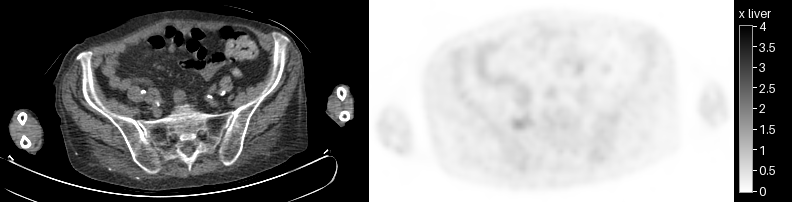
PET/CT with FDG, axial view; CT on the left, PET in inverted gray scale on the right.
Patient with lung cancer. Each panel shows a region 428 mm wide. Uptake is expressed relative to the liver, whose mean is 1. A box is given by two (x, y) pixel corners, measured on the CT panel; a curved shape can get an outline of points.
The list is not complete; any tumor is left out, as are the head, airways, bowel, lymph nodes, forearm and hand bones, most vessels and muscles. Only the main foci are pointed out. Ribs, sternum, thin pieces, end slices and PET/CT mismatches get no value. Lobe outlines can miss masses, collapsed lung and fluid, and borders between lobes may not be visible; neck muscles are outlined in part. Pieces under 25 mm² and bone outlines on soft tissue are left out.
The slice passes through the pelvis.
The left iliac artery is at (217, 91)-(223, 95). Right iliac artery at (142, 90)-(147, 94). The left iliac vein is at (208, 98)-(217, 106). The right iliac vein is at (145, 93)-(154, 103). Left deep back muscles, (194, 158)-(218, 173), mean uptake 0.3 times the liver's. Right deep back muscles, (162, 161)-(185, 176), mean uptake 0.4 times the liver's. The left gluteus maximus is at (243, 126)-(280, 160), mean uptake 0.3 times the liver's. The right gluteus maximus is at (88, 141)-(139, 177), mean uptake 0.3 times the liver's. Left gluteus medius outline (293, 61) (298, 64) (299, 76) (287, 105) (265, 130) (249, 137) (248, 130) (253, 118) (284, 86): mean uptake 0.3 times the liver's. Right gluteus medius, outline (65, 93) (83, 112) (114, 130) (123, 140) (125, 148) (116, 148) (80, 128) (65, 106), mean uptake 0.3 times the liver's. Right gluteus minimus at outline (77, 68) (82, 95) (97, 115) (86, 110) (75, 97) (71, 80). The left iliacus is at outline (270, 59) (274, 63) (271, 82) (256, 97) (236, 105) (234, 101) (238, 94) (264, 79) (270, 67), mean uptake 0.3 times the liver's. Left psoas at (218, 77)-(232, 92). The right iliacus is at outline (95, 85) (108, 99) (134, 108) (134, 115) (126, 116) (108, 110) (98, 99) (94, 90), mean uptake 0.4 times the liver's. Right psoas: (127, 86)-(142, 102). The left ilium is at outline (274, 33) (288, 39) (281, 76) (251, 114) (242, 148) (235, 160) (226, 165) (221, 160) (220, 148) (232, 121) (232, 112) (257, 98) (277, 76), mean uptake 0.6 times the liver's. Right ilium, outline (84, 52) (91, 53) (89, 67) (95, 97) (112, 113) (138, 123) (148, 144) (150, 158) (158, 169) (155, 173) (148, 173) (134, 161) (120, 130) (85, 99) (82, 88) (83, 68) (77, 59), mean uptake 0.6 times the liver's. The sacrum is at (139, 105)-(232, 169), mean uptake 0.6 times the liver's.